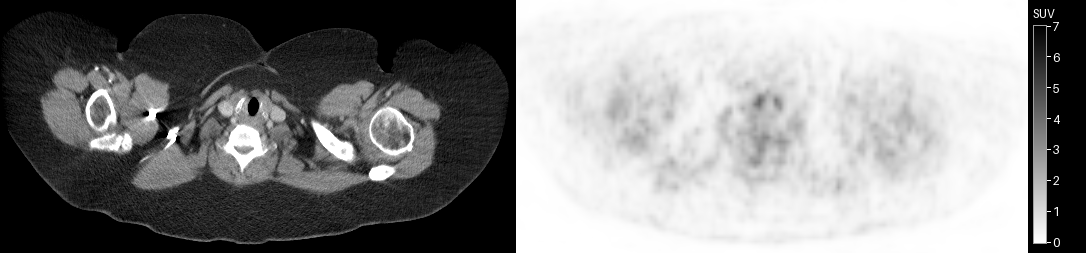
18F-FDG PET/CT, transverse slice; CT on the left, PET in inverted gray scale on the right.
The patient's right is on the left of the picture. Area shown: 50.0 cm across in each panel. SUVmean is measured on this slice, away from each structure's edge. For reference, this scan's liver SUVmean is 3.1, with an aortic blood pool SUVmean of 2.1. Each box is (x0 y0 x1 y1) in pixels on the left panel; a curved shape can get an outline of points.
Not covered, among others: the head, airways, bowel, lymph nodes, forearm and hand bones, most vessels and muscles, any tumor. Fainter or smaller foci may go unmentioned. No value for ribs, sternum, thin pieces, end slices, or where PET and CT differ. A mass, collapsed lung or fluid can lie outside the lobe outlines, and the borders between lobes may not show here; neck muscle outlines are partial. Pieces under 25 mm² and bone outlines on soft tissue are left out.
Level of the lower cervical spine.
Left deep back muscles (part), (248 158 273 180), SUVmean 1.3. The right deep back muscles (part) are at (209 153 236 176), SUVmean 1.3. Left clavicle, outline 312,121 339,141 350,143 354,157 344,159 330,151 320,140, SUVmean 1.3. The right clavicle is at (121 134 132 149). The left humerus is at (369 107 413 155), SUVmean 1.4. Right humerus, (86 89 116 133), SUVmean 1.8. Left scapula (369 164 394 180): SUVmean 1.3. Right scapula, (90 131 121 149), SUVmean 1.7. Cervical vertebrae (parts of two levels) at (237 126 248 131) and outline 235,129 240,132 253,129 261,146 274,143 276,148 257,154 241,168 231,152 217,145 217,141 227,144.